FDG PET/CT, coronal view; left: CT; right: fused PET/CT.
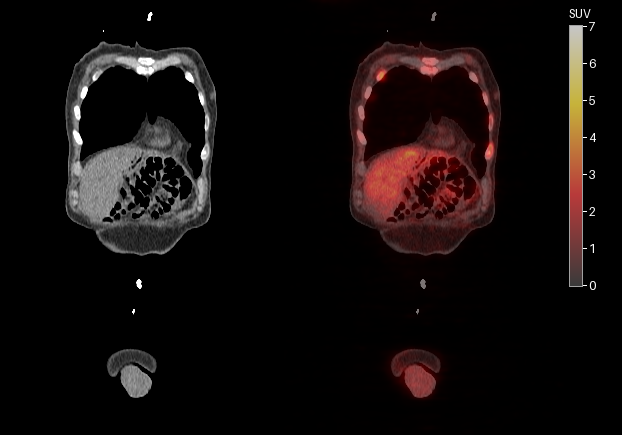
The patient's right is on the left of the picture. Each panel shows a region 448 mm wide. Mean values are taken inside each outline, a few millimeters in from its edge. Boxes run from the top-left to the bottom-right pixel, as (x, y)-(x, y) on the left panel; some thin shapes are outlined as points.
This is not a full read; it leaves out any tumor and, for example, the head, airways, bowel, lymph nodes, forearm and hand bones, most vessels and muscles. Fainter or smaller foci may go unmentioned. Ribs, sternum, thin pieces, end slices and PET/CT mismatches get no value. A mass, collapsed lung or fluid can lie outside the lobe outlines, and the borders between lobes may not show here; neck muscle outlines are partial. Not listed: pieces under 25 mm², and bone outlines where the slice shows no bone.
The plane lies in the front part of the trunk.
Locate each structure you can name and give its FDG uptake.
Anatomy and uptake:
Liver: (79, 146)-(158, 218); SUVmean 2.3
Right lower lobe: (81, 152)-(89, 156)
Right middle lobe: (80, 105)-(144, 151); SUVmean 0.3
Left upper lobe: (146, 67)-(203, 175); SUVmean 0.3
Right upper lobe: (82, 67)-(145, 113); SUVmean 0.3
Right ventricle: (151, 126)-(170, 145)
Sternum: (137, 58)-(154, 74)
Right ribs: (93, 71)-(99, 80) and (81, 86)-(86, 98) and (74, 107)-(79, 119) and (73, 131)-(81, 143)
Left ribs: (185, 73)-(192, 81) and (198, 94)-(203, 104) and (204, 116)-(208, 130) and (202, 148)-(205, 151)